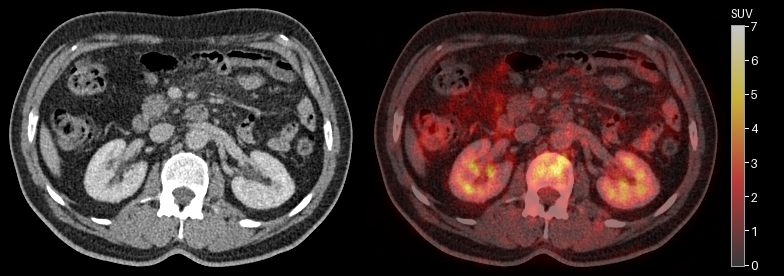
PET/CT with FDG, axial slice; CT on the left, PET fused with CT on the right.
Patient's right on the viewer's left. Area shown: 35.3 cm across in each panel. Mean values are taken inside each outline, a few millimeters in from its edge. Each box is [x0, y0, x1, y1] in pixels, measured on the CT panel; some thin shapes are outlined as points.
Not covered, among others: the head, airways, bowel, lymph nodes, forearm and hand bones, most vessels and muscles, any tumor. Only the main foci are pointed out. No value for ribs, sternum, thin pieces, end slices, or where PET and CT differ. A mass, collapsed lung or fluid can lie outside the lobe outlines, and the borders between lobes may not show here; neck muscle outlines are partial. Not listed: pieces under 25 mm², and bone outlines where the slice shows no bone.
Abdomen.
[{"structure": "left kidney", "location": "[232, 151, 294, 208]", "uptake": "SUVmean 3.0"}, {"structure": "right kidney", "location": "[84, 138, 146, 202]", "uptake": "SUVmean 2.6"}, {"structure": "liver", "location": "[40, 126, 59, 174]"}, {"structure": "pancreas", "location": "[143, 95, 168, 116]", "uptake": "SUVmean 1.1"}, {"structure": "aorta", "location": "[186, 127, 208, 148]", "uptake": "SUVmean 1.7"}, {"structure": "inferior vena cava", "location": "[149, 123, 173, 142]", "uptake": "SUVmean 1.2"}, {"structure": "left deep back muscles", "location": "[187, 212, 245, 248]", "uptake": "SUVmean 1.1"}, {"structure": "right deep back muscles", "location": "[114, 207, 174, 243]", "uptake": "SUVmean 0.9"}, {"structure": "left psoas", "location": "[210, 164, 222, 196]", "uptake": "SUVmean 0.9"}, {"structure": "right psoas", "location": "[146, 164, 159, 193]", "uptake": "SUVmean 1.2"}, {"structure": "vertebrae (parts of two levels)", "location": "[158, 154, 206, 219] and [167, 204, 177, 214] and [181, 206, 193, 217]", "uptake": "SUVmean 2.3 outside the foci"}, {"structure": "right ribs", "location": "[29, 112, 37, 139] and [47, 186, 63, 203] and [92, 218, 109, 223]"}, {"structure": "left ribs", "location": "[324, 121, 331, 148] and [291, 194, 311, 214] and [241, 220, 260, 225]"}]
On PET there is increased uptake at [256, 182, 260, 188] and [274, 186, 278, 191], in or next to the left kidney (brightest of these: peak SUV 4.4 in this picture). Increased uptake in or close to the right kidney lies at [99, 184, 106, 192], [105, 163, 111, 171] and [122, 167, 127, 174]; highest among them: peak SUV 5.3 in this picture.
Focal uptake in the spine, at [184, 156, 202, 176]: peak SUV 5.9 in this picture. There is a focus of increased uptake in the spine (peak SUV 4.7 in this picture), at [171, 165, 179, 175].